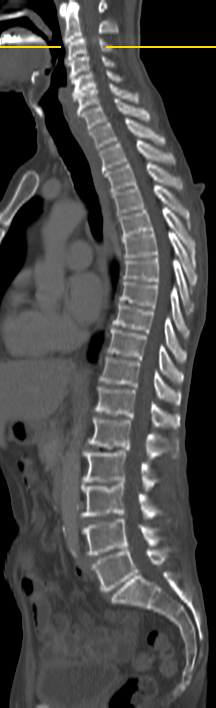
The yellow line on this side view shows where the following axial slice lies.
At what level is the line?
The slice is at C3.
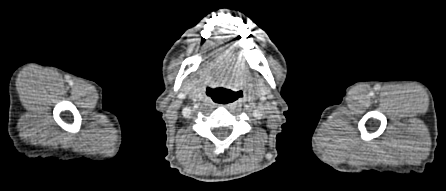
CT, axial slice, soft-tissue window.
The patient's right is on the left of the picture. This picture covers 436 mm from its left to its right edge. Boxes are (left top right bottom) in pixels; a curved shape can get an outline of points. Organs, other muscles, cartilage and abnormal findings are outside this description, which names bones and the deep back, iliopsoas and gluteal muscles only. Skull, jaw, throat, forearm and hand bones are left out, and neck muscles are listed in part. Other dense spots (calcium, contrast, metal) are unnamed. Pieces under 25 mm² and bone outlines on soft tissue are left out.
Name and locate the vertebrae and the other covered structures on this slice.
| Structure | Location |
|---|---|
| C3 | (193 108 249 153) |
| left humerus | (358 111 386 140) |
| right humerus | (53 101 80 132) |